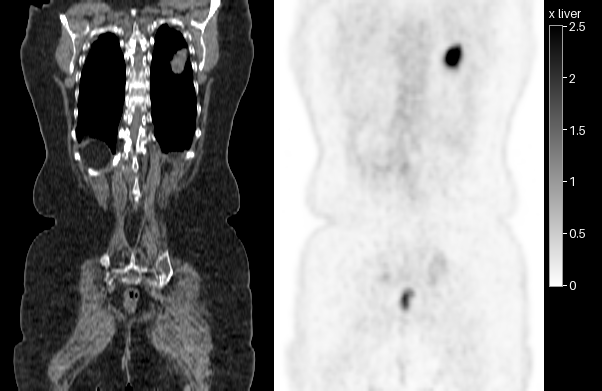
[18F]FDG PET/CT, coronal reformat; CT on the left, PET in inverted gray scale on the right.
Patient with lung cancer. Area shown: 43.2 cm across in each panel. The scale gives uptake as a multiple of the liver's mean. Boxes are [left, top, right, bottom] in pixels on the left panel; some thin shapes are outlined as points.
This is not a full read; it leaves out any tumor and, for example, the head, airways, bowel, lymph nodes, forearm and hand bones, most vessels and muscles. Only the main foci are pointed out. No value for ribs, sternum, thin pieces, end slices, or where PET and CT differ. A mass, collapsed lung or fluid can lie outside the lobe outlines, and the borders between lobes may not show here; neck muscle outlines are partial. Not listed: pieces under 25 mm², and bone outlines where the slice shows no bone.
The plane lies in the back part of the trunk.
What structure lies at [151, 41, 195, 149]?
Left lower lobe, mean uptake 0.3 times the liver's.
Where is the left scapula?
Outline 212,0 219,0 219,5 215,9 212,18 208,19 203,28 202,40 205,47 205,55 200,71 199,66 203,58 203,47 200,43 201,31 199,27 193,27 192,22 204,22 208,18.
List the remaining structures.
Right scapula: outline 61,16 64,16 69,25 69,30 73,31 74,34 80,34 81,31 85,31 88,28 84,37 74,38 75,52 72,59 72,71 70,71 70,63 73,55 72,38 62,24
Right ilium: [100, 253, 108, 265]
Right deep back muscles: [94, 169, 132, 227] and [111, 231, 128, 268] and [115, 16, 131, 37]; mean uptake 0.3 times the liver's
Left ilium: [157, 250, 172, 284]; mean uptake 0.5 times the liver's
Right upper lobe: [99, 34, 113, 40]
Right lower lobe: [76, 38, 125, 152]; mean uptake 0.3 times the liver's
Right gluteus maximus: [51, 260, 113, 377]; mean uptake 0.2 times the liver's
Vertebrae (parts of 13 levels): [131, 9, 134, 15] and [133, 25, 137, 33] and [148, 25, 153, 33] and [119, 28, 123, 33] and [129, 34, 145, 43] and [141, 41, 148, 49] and [125, 44, 134, 52] and [130, 53, 133, 65] and [143, 56, 145, 68] and [128, 72, 145, 83] and [128, 84, 146, 99] and [128, 100, 145, 112] and [128, 113, 131, 124] and [142, 116, 145, 124] and [124, 128, 130, 149] and [137, 128, 147, 152] and [122, 147, 127, 159] and [132, 156, 137, 171] and [133, 178, 139, 193] and [135, 194, 137, 199]
Left ribs: [152, 19, 183, 27] and [184, 31, 190, 40] and [149, 38, 153, 46] and [190, 47, 194, 52] and [147, 53, 150, 62] and [192, 63, 197, 71] and [146, 66, 149, 74] and [146, 81, 148, 90] and [194, 81, 197, 93] and [146, 97, 150, 105] and [197, 103, 199, 115] and [146, 113, 150, 121] and [196, 128, 200, 137] and [149, 135, 153, 140] and [187, 150, 193, 159]
Right ribs: [91, 25, 116, 37] and [121, 41, 124, 46] and [83, 44, 88, 49] and [124, 53, 128, 58] and [79, 56, 84, 65] and [126, 69, 129, 74] and [76, 72, 79, 80] and [126, 81, 127, 87] and [75, 91, 77, 99] and [74, 109, 77, 118] and [124, 113, 126, 121] and [119, 128, 123, 137] and [72, 131, 74, 140] and [75, 153, 79, 159] and [113, 153, 120, 165] and [89, 169, 97, 174]
Left deep back muscles: [136, 147, 173, 265] and [138, 13, 152, 33]; mean uptake 0.3 times the liver's
Left gluteus maximus: [149, 260, 211, 390]; mean uptake 0.2 times the liver's
Left upper lobe: [155, 25, 184, 43]
Sacrum: [105, 256, 160, 287]; mean uptake 0.4 times the liver's
A focus of increased uptake lies in the chest, left of the midline, next to the left lower lobe, at [170, 47, 187, 68]; peak above 2.5 times the liver's mean, the top of the scale.